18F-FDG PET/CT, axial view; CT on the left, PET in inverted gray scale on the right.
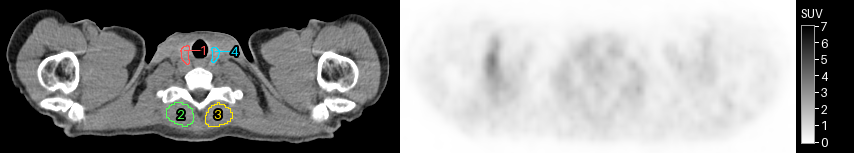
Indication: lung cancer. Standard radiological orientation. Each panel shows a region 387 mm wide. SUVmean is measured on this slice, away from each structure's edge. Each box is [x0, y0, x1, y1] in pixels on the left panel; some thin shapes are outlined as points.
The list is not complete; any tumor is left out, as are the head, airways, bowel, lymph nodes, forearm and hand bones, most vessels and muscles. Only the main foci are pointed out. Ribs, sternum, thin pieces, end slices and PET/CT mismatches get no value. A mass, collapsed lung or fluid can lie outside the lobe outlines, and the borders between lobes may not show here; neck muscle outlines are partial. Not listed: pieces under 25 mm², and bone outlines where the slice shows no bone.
Lower neck.
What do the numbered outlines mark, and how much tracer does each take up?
1: right thyroid lobe
2: right deep back muscles (part), SUVmean 1.0
3: left deep back muscles (part), SUVmean 0.9
4: left thyroid lobe
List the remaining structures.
Left clavicle: [309, 104, 327, 120]
Right clavicle: [69, 104, 85, 120]
Left humerus: [317, 51, 358, 93]; SUVmean 0.5
Right humerus: [37, 51, 79, 94]; SUVmean 0.5
Left scapula: [324, 95, 354, 112]; SUVmean 0.7
Right scapula: [40, 95, 72, 110]; SUVmean 0.6
Vertebrae (parts of two levels): [185, 68, 212, 87] and [163, 87, 192, 101] and [196, 87, 235, 107]
There is a focus of increased uptake in the right arm or shoulder (peak SUV 3.6 in this picture), at [87, 52, 96, 76].